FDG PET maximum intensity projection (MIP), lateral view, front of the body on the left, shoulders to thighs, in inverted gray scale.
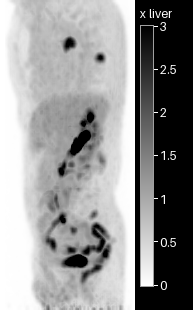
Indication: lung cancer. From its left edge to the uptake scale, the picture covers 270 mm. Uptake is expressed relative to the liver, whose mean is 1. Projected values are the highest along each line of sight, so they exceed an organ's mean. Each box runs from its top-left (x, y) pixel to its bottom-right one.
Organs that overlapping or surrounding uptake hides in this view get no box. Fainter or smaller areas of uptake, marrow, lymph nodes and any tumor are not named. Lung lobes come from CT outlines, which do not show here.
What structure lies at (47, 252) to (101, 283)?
Urinary bladder, peak over 3 x liver, where the scale ends.
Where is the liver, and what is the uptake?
At (27, 89) to (109, 193); projected value about 1.1 x the liver's mean.
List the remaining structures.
Kidney region: (68, 102) to (104, 170); peak over 3 x liver, where the scale ends
Focal uptake at the level of the abdomen, at (57, 162) to (66, 177): peak over 3 x liver, where the scale ends. A focus of increased uptake lies at the level of the chest, at (62, 37) to (76, 52); peak over 3 x liver, where the scale ends. A focus of increased uptake lies at the level of the chest, at (96, 54) to (104, 60); peak over 3 x liver, where the scale ends.
Further areas of uptake project over the abdomen or pelvis at (81, 222) to (106, 255), (45, 237) to (56, 250), (53, 212) to (65, 228), (67, 247) to (76, 253) and (70, 227) to (76, 233); brightest of these: peak over 3 x liver, where the scale ends.